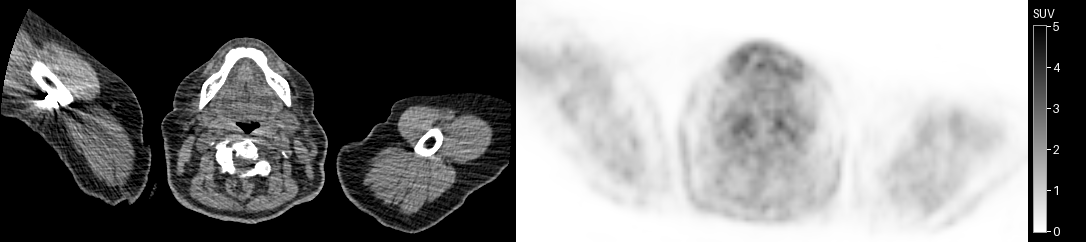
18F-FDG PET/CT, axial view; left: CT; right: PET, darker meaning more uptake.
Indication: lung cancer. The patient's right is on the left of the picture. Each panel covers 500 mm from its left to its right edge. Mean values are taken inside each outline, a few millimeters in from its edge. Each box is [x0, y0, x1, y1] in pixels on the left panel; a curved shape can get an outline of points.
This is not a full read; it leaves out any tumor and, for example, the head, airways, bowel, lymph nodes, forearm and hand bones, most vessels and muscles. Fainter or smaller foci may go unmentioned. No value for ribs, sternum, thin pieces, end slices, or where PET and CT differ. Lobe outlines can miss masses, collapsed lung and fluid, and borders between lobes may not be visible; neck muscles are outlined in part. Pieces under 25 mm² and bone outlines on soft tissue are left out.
Level of the upper cervical spine.
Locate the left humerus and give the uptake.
At [415, 129, 442, 156]; SUVmean 0.8.
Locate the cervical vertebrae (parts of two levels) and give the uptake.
At [217, 140, 256, 172] and [255, 161, 270, 174] and [251, 169, 256, 174]; SUVmean 1.9.
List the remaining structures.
Right humerus: outline 35,63 56,77 69,94 70,102 58,102 47,93 34,76 32,66